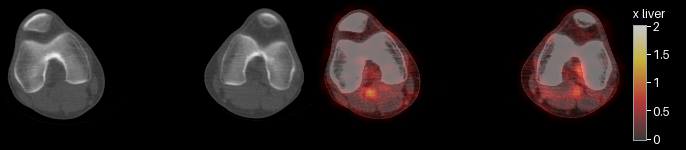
PET/CT with FDG, axial slice (bone window); left: CT; right: fused PET/CT.
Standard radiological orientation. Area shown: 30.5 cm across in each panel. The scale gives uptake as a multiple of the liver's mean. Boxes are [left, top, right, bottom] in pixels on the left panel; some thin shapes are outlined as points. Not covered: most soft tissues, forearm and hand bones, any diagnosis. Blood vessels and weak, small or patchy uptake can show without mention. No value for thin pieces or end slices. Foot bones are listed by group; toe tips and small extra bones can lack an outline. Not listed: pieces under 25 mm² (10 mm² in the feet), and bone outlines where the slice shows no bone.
At or near the knees.
On this slice:
Left femur: [220, 33, 295, 90]; mean uptake 0.1 times the liver's
Right femur: [14, 32, 90, 93]; mean uptake 0.1 times the liver's
Left patella: [257, 12, 279, 27]
Right patella: [23, 12, 51, 31]; mean uptake 0.1 times the liver's